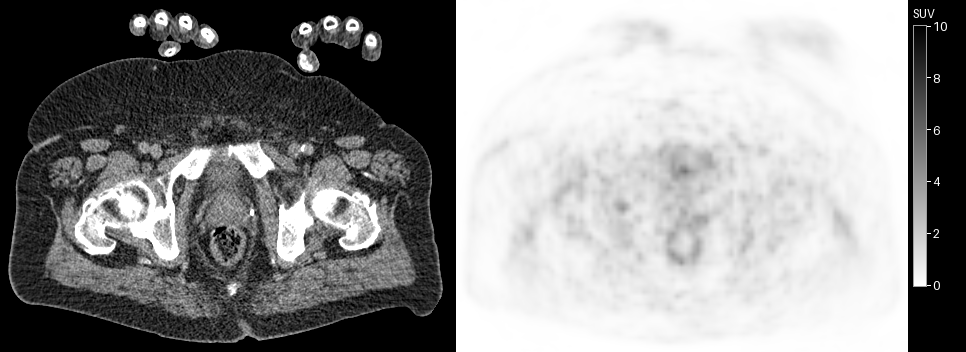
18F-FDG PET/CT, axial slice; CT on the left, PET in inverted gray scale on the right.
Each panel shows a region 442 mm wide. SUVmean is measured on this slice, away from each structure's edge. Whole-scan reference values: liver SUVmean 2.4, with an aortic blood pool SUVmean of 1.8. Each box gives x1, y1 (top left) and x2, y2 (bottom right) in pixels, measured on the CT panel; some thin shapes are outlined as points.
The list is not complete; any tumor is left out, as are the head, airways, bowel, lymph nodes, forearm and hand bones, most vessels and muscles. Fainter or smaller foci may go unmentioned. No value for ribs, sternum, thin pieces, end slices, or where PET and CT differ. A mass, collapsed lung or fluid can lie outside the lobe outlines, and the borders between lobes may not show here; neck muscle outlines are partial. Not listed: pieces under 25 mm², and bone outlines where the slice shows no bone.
The slice passes through the pelvis.
Structures:
Urinary bladder: x1=210 y1=163 x2=239 y2=186; peak SUV 5.5 in this picture
Left femoral artery: x1=300 y1=143 x2=313 y2=154
Right femoral artery: x1=139 y1=143 x2=148 y2=152
Left femoral vein: x1=288 y1=143 x2=301 y2=157
Right femoral vein: x1=149 y1=144 x2=162 y2=157
Left gluteus maximus: x1=254 y1=241 x2=407 y2=314; SUVmean about 0.7
Right gluteus maximus: x1=52 y1=249 x2=210 y2=316; SUVmean about 0.7
Left iliopsoas: x1=314 y1=156 x2=352 y2=185; SUVmean about 1.0
Right iliopsoas: x1=105 y1=152 x2=138 y2=175; SUVmean about 1.6
Left ischium: x1=277 y1=204 x2=312 y2=262; SUVmean about 1.6
Left pubic bone: x1=228 y1=143 x2=273 y2=177; SUVmean about 2.6
Right acetabulum, superior pubic ramus and ischium: outline 203,147 212,147 215,152 201,174 195,179 179,177 173,181 173,228 178,254 172,260 160,259 151,243 132,234 132,229 144,223 157,207 166,205 166,195 157,178 167,176 189,153; SUVmean about 1.7
Coccyx or lowest sacrum: x1=228 y1=284 x2=238 y2=294
Left femur: x1=300 y1=188 x2=380 y2=249; SUVmean about 0.9
Right femur: x1=74 y1=180 x2=155 y2=253; SUVmean about 1.1